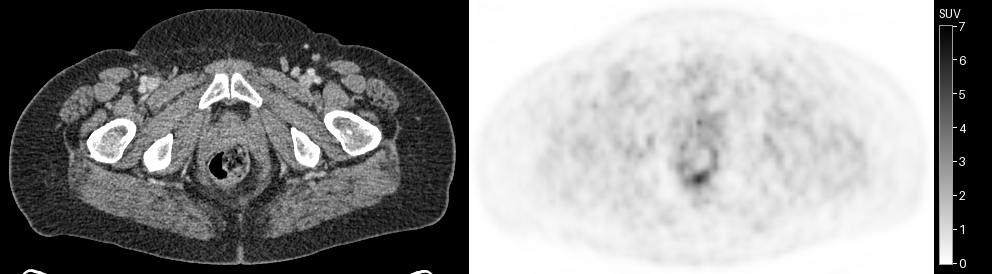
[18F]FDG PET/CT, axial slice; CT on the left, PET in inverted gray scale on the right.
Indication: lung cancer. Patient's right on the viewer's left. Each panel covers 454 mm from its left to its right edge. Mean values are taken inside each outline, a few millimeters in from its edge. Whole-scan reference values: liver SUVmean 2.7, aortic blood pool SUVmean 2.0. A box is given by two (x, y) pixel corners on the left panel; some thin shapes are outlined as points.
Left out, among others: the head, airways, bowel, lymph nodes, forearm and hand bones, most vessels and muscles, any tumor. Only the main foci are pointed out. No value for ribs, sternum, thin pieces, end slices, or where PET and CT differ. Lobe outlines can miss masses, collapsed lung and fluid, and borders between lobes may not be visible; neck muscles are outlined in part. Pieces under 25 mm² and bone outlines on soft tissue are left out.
Pelvic level.
| Structure | Location | Uptake |
|---|---|---|
| left gluteus maximus | (263, 152)-(394, 235) | SUVmean 0.8 |
| right gluteus maximus | (75, 163)-(213, 238) | SUVmean 0.8 |
| left iliopsoas | (323, 83)-(347, 107) | SUVmean 0.9 |
| right iliopsoas | (114, 96)-(134, 116) | SUVmean 1.3 |
| left ischium | (292, 127)-(318, 167) | SUVmean 1.6 |
| left pubic bone | (230, 72)-(261, 107) | SUVmean 1.5 |
| right ischium | (144, 135)-(171, 170) | SUVmean 1.4 |
| right pubic bone | (200, 73)-(228, 109) | SUVmean 1.2 |
| left femur | (324, 110)-(379, 155) | SUVmean 1.2 |
| right femur | (86, 118)-(135, 162) | SUVmean 1.1 |
There is also increased uptake at (224, 173)-(236, 183) (peak SUV 5.5 in this picture), outside the named organs.